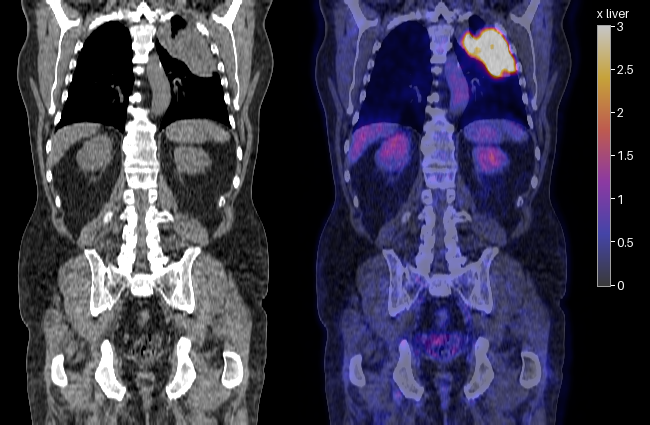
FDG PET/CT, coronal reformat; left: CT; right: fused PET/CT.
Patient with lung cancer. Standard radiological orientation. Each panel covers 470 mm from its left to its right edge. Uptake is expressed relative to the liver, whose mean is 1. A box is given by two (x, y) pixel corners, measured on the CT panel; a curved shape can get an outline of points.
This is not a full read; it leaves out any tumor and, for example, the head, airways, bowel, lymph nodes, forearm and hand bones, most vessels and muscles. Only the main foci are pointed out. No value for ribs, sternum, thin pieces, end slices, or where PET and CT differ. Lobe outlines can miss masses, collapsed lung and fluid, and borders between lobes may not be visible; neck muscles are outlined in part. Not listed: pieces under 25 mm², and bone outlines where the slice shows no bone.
The plane lies in the back part of the trunk.
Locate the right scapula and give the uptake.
Outline (47, 0) (60, 0) (60, 5) (66, 18) (71, 19) (72, 22) (76, 22) (78, 19) (78, 24) (65, 30) (61, 37) (56, 83) (52, 91) (52, 102) (55, 106) (53, 115) (50, 115) (51, 91) (56, 74) (61, 28) (55, 12); mean uptake 0.3 times the liver's.
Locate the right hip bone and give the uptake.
At (95, 341)-(124, 399); mean uptake 0.2 times the liver's.
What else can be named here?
Right lower lobe: (58, 56)-(132, 130); mean uptake 0.3 times the liver's
Left scapula: outline (233, 0) (242, 0) (242, 2) (241, 2) (240, 3) (240, 5) (238, 6) (238, 8) (236, 12) (236, 15) (234, 16) (234, 21) (232, 22) (232, 24) (231, 25) (232, 36) (233, 37) (233, 40) (234, 41) (234, 49) (235, 50) (236, 61) (237, 62) (237, 83) (238, 84) (238, 96) (237, 97) (237, 108) (235, 108) (235, 106) (234, 105) (234, 100) (235, 99) (236, 94) (238, 93) (238, 87) (237, 86) (236, 81) (235, 80) (235, 56) (234, 55) (234, 50) (233, 49) (233, 41) (232, 40) (232, 37) (231, 36) (230, 31) (228, 30) (228, 28) (227, 27) (225, 27) (225, 25) (224, 24) (222, 24) (222, 22) (221, 21) (215, 21) (215, 19) (214, 18) (214, 16) (218, 16) (218, 18) (219, 19) (220, 18) (220, 16) (225, 16) (226, 15) (226, 12) (227, 12) (228, 11) (228, 9) (230, 8) (231, 3) (233, 2); mean uptake 0.2 times the liver's
Left gluteus medius: (194, 256)-(234, 324) and (227, 319)-(246, 327) and (224, 334)-(235, 346) and (223, 322)-(225, 327); mean uptake 0.3 times the liver's
Spleen: (165, 119)-(229, 143); mean uptake 0.7 times the liver's
Left psoas: (160, 178)-(174, 208)
Right kidney: (77, 134)-(111, 171); mean uptake 1.0 times the liver's
Vertebrae (parts of 14 levels): (137, 3)-(150, 11) and (119, 9)-(139, 21) and (146, 9)-(162, 30) and (135, 25)-(143, 30) and (132, 31)-(152, 46) and (133, 47)-(150, 58) and (135, 59)-(145, 61) and (137, 109)-(141, 111) and (130, 112)-(150, 127) and (127, 128)-(154, 146) and (124, 147)-(156, 165) and (125, 169)-(157, 186) and (124, 191)-(133, 202) and (148, 191)-(156, 202) and (120, 206)-(136, 233) and (146, 206)-(173, 230) and (105, 212)-(112, 221) and (122, 225)-(136, 252) and (146, 225)-(159, 249) and (117, 244)-(134, 265) and (148, 244)-(168, 265); mean uptake 0.5 times the liver's
Right gluteus medius: (58, 256)-(89, 318); mean uptake 0.3 times the liver's
Right psoas: (115, 172)-(123, 196)
Liver: (50, 122)-(99, 165); mean uptake on this slice 0.9 times the whole liver's mean
Aorta: (146, 53)-(170, 115); mean uptake 0.8 times the liver's
Left kidney: (174, 147)-(210, 174); mean uptake 1.0 times the liver's
Right deep back muscles: (119, 0)-(139, 11) and (102, 237)-(115, 249); mean uptake 0.3 times the liver's
Sacrum: (105, 262)-(178, 305); mean uptake 0.5 times the liver's
Right upper lobe: (77, 22)-(132, 68); mean uptake 0.3 times the liver's
Left femur: (222, 350)-(243, 390); mean uptake 0.2 times the liver's
Left ilium: (175, 247)-(199, 311); mean uptake 0.4 times the liver's
Right ilium: (84, 250)-(109, 315); mean uptake 0.4 times the liver's
Right ribs: outline (110, 12) (117, 12) (119, 18) (113, 18) (112, 21) (103, 21) (102, 24) (97, 24) (96, 27) (91, 27) (90, 30) (88, 30) (91, 22) (95, 22) (99, 16) (109, 16) and (130, 28)-(131, 33) and (75, 44)-(81, 52) and (69, 59)-(74, 68) and (66, 75)-(71, 83) and (61, 91)-(66, 102) and (54, 112)-(60, 124) and (47, 141)-(49, 152) and (47, 172)-(50, 180) and (56, 197)-(59, 205)
Left upper lobe: (171, 19)-(177, 24)
Left gluteus maximus: (223, 322)-(247, 349)
Left ribs: (162, 12)-(172, 18) and (197, 22)-(207, 33) and (211, 44)-(217, 55) and (218, 62)-(223, 71) and (222, 78)-(226, 86) and (225, 94)-(229, 105) and (230, 116)-(234, 127) and (238, 147)-(241, 158) and (233, 175)-(238, 186) and (219, 197)-(224, 205)
Right gluteus maximus: (43, 312)-(65, 352); mean uptake 0.3 times the liver's
Left lower lobe: (161, 75)-(228, 127) and (157, 41)-(166, 61) and (169, 66)-(183, 77) and (165, 66)-(169, 71); mean uptake 0.3 times the liver's
Left hip bone: (166, 337)-(194, 399); mean uptake 0.2 times the liver's
Left deep back muscles: (148, 0)-(167, 8); mean uptake 0.4 times the liver's
Right femur: (51, 356)-(66, 386)
Increased uptake in the chest, left of the midline, next to the left lower lobe covers (163, 28)-(218, 77) (peak above 3 times the liver's mean, the top of the scale).